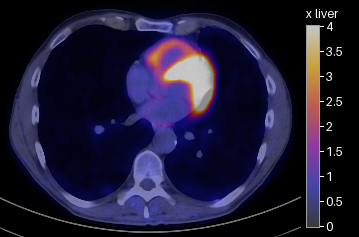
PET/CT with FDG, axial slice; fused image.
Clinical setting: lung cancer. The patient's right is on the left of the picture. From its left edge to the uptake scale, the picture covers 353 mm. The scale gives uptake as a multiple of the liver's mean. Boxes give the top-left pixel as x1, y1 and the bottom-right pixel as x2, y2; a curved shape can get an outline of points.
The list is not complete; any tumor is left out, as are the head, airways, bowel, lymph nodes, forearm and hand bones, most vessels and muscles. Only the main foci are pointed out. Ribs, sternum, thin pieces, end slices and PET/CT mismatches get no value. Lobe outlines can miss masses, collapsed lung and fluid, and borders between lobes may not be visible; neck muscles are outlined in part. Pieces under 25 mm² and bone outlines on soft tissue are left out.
Thoracic level.
Anatomy and uptake:
Left lower lobe: x1=166 y1=98 x2=266 y2=201; mean uptake 0.3 times the liver's
Right lower lobe: x1=39 y1=102 x2=152 y2=199; mean uptake 0.3 times the liver's
Right middle lobe: x1=39 y1=25 x2=159 y2=110; mean uptake 0.2 times the liver's
Left upper lobe: x1=194 y1=27 x2=266 y2=120; mean uptake 0.2 times the liver's
Myocardium: x1=170 y1=60 x2=212 y2=107; above 4 times the liver's mean, the top of the scale
Left atrium: x1=138 y1=95 x2=187 y2=123; mean uptake 0.8 times the liver's
Right atrium: x1=122 y1=61 x2=150 y2=102; mean uptake 0.8 times the liver's
Left ventricle: x1=166 y1=76 x2=200 y2=103; mean uptake 1.1 times the liver's
Right ventricle: x1=147 y1=39 x2=198 y2=74; mean uptake 2.0 times the liver's
Aorta: x1=153 y1=129 x2=176 y2=153 and x1=151 y1=85 x2=161 y2=94; mean uptake 0.6 times the liver's
Left deep back muscles: x1=150 y1=199 x2=195 y2=216; mean uptake 0.5 times the liver's
Right deep back muscles: x1=106 y1=197 x2=142 y2=216; mean uptake 0.6 times the liver's
Sternum: x1=135 y1=19 x2=171 y2=32
Vertebrae (parts of two levels): x1=117 y1=151 x2=173 y2=204 and x1=144 y1=208 x2=148 y2=217; mean uptake 0.7 times the liver's
Right ribs: x1=50 y1=35 x2=62 y2=48 and x1=31 y1=69 x2=39 y2=87 and x1=32 y1=107 x2=38 y2=124 and x1=36 y1=143 x2=45 y2=168 and x1=64 y1=194 x2=94 y2=207
Left ribs: x1=243 y1=41 x2=259 y2=58 and x1=266 y1=77 x2=274 y2=93 and x1=265 y1=111 x2=273 y2=127 and x1=257 y1=144 x2=265 y2=163 and outline 243,185 244,188 240,193 228,203 216,207 210,206